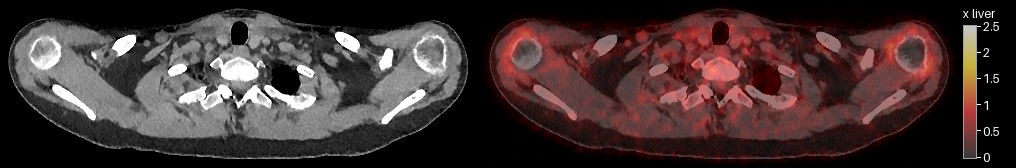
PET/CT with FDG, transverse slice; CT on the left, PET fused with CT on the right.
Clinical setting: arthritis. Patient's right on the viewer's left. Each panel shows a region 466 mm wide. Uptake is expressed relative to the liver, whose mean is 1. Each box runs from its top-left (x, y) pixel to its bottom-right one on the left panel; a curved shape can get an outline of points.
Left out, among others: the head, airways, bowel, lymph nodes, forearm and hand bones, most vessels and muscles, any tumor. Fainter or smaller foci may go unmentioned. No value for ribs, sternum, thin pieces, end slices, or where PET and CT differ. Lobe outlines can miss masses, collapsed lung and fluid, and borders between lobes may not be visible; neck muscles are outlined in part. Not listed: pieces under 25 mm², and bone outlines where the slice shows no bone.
Level of the thoracic inlet.
Outlined structures:
Left upper lobe: (271, 64) to (301, 96)
Right upper lobe: (190, 72) to (204, 82)
Left thyroid lobe: (245, 20) to (263, 48)
Right thyroid lobe: (218, 20) to (235, 45)
Left deep back muscles: (243, 105) to (272, 132); mean uptake 0.3 times the liver's
Right deep back muscles: (203, 102) to (232, 129); mean uptake 0.4 times the liver's
Left clavicle: (333, 29) to (358, 50)
Right clavicle: (113, 32) to (137, 53)
Left humerus: (413, 31) to (448, 77); mean uptake 0.2 times the liver's
Right humerus: (29, 34) to (63, 74); mean uptake 0.2 times the liver's
Left scapula: (379, 40) to (409, 74) and outline (419, 90) (424, 92) (421, 99) (400, 109) (384, 125) (380, 125) (380, 121) (391, 110) (395, 109) (406, 97); mean uptake 0.4 times the liver's
Right scapula: outline (55, 86) (63, 87) (71, 92) (94, 113) (97, 120) (90, 119) (80, 106) (56, 94) (53, 91) and (75, 43) to (100, 66)
Vertebrae (parts of two levels): (221, 58) to (258, 80) and (202, 84) to (270, 112); mean uptake 0.7 times the liver's
Right ribs: (209, 60) to (220, 66) and (169, 64) to (187, 75) and (180, 88) to (206, 103)
Left ribs: (296, 65) to (312, 77) and (264, 86) to (315, 107)